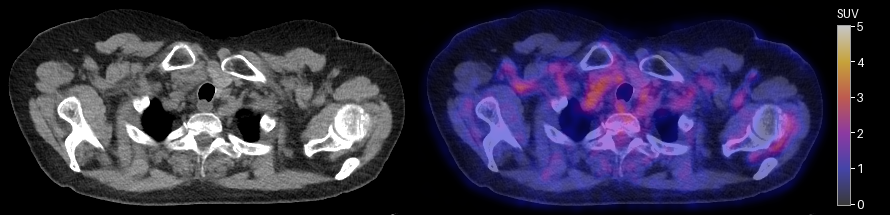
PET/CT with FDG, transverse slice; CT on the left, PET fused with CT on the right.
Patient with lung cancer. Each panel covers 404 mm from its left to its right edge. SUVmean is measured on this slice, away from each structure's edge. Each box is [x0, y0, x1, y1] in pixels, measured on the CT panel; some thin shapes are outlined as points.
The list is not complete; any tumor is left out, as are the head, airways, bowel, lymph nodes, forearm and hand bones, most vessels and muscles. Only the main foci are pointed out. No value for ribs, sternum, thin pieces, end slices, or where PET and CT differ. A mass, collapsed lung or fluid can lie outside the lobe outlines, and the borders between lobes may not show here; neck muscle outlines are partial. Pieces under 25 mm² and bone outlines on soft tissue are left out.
Lower neck and top of the chest.
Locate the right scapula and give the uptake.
At [58, 97, 99, 170]; SUVmean 1.1.
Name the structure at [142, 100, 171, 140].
Right upper lobe.
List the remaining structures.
Left upper lobe: [237, 111, 259, 142]
Left scapula: [305, 125, 350, 155] and [336, 158, 359, 178]; SUVmean 1.0
Right clavicle: [160, 45, 194, 70]; SUVmean 0.7
Right ribs: [134, 99, 149, 113] and [165, 123, 186, 142] and [128, 126, 156, 145]
Right thyroid lobe: [192, 75, 203, 81]
Left thyroid lobe: [209, 68, 231, 97]; SUVmean 1.6
Right deep back muscles: [163, 151, 195, 176]; SUVmean 1.1
Left humerus: [331, 104, 371, 143]; SUVmean 0.7
Left clavicle: [222, 56, 266, 82]; SUVmean 0.6
Vertebrae (parts of two levels): [188, 113, 221, 133] and [169, 132, 195, 149] and [212, 138, 239, 157] and [201, 146, 215, 162]; SUVmean 1.8
Left deep back muscles: [206, 153, 235, 178]; SUVmean 1.2
Left ribs: [259, 115, 274, 131] and [227, 134, 270, 154]